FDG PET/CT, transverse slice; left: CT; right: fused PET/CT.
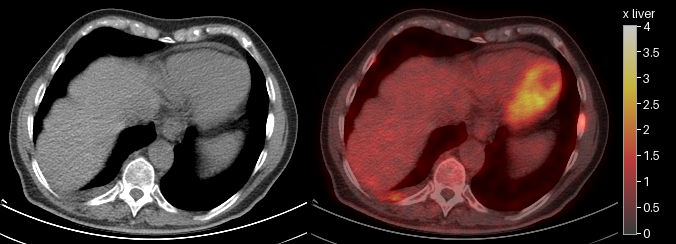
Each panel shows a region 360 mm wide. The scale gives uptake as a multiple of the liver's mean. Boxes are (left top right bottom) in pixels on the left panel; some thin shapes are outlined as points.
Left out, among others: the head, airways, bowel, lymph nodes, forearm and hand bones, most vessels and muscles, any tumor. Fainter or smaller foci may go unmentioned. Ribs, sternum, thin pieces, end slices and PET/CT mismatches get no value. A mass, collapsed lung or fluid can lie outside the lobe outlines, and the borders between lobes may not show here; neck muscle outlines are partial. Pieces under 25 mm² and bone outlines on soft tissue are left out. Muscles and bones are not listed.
Lower chest and upper abdomen.
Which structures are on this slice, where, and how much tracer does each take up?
The liver is at (37 60 159 187), here 1.0 times the whole liver's mean. The lower lobe of the left lung is at outline 248,102 265,105 267,111 264,118 264,142 246,182 226,200 210,209 186,210 172,205 163,196 161,180 174,165 175,147 184,141 186,130 194,131 189,154 192,164 203,174 221,174 240,159 252,134 252,122 247,115, about 0.4 x liver. Lower lobe of the right lung outline 149,124 155,133 150,135 150,141 134,148 120,163 119,169 109,182 86,189 90,181 107,166 120,142 122,131 and outline 67,56 75,57 63,69 64,74 69,76 64,91 52,99 39,121 34,137 34,119 40,103: about 0.5 x liver. The middle lobe of the right lung is at (64 28 161 75), about 0.3 x liver. Upper lobe of the left lung at (249 57 267 103). Spleen (202 133 237 156): about 0.8 x liver. The heart muscle is at (193 58 250 123), up to 3.0 x liver. Left ventricle, (215 65 243 101), about 1.5 x liver. The right ventricle is at (159 49 228 100), about 0.9 x liver. Aorta (148 139 173 170): about 0.8 x liver. IVC (129 104 155 120): about 0.8 x liver.